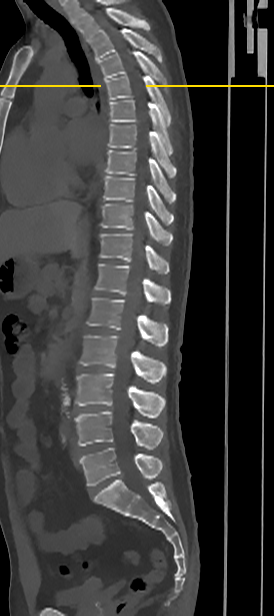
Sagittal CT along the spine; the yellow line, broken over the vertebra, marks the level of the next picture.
The line runs through the body of T5.
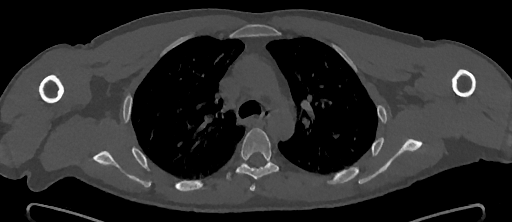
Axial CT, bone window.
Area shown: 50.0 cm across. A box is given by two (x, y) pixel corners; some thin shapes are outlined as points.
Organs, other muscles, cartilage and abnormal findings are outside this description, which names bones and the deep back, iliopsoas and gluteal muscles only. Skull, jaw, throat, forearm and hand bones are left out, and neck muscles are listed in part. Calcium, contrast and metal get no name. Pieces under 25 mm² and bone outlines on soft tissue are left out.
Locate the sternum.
At (230, 24)-(280, 37).
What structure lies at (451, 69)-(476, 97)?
Left humerus.
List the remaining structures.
T5 vertebra: (239, 129)-(272, 158) and (238, 164)-(277, 180)
Left deep back muscles: (260, 174)-(297, 195)
Right 2nd rib: (161, 33)-(197, 55)
Right 5th rib: (174, 179)-(206, 190)
Right 4th rib: (131, 147)-(148, 169)
Left 2nd rib: (331, 44)-(356, 69)
Left scapula: outline (408, 139) (420, 141) (420, 148) (417, 151) (404, 152) (394, 158) (383, 172) (370, 180) (364, 183) (359, 181) (381, 169)
Left 4th rib: (372, 137)-(384, 155)
Left 3rd rib: (377, 104)-(387, 121)
Right deep back muscles: (215, 176)-(250, 196)
Right humerus: (38, 75)-(63, 103)
Right scapula: outline (104, 150) (111, 155) (124, 172) (148, 181) (149, 186) (146, 187) (139, 181) (132, 180) (114, 166) (104, 166) (93, 160) (95, 155)
Right 3rd rib: (123, 93)-(131, 119)
Left 5th rib: (329, 167)-(359, 184)